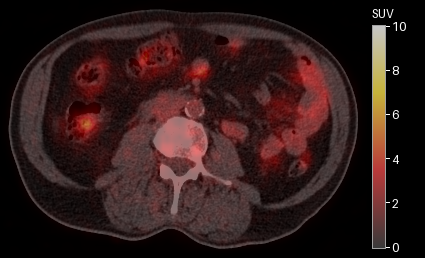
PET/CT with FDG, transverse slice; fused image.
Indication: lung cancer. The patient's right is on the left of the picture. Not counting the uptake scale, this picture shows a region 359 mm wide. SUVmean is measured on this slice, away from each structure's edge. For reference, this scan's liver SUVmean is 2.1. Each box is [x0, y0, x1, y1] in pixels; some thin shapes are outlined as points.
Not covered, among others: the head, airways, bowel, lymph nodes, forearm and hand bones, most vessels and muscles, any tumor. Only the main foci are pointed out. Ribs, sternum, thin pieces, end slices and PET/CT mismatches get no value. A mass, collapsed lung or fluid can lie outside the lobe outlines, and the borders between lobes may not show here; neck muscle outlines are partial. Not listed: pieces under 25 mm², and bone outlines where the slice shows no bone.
The slice passes through the abdomen.
The aorta is at [184, 99, 203, 116], SUVmean about 1.8, similar to the liver. Inferior vena cava at [164, 108, 179, 115]. Left deep back muscles [183, 183, 246, 233]: SUVmean about 0.6. The right deep back muscles are at [107, 179, 169, 227], SUVmean about 0.7. Left psoas, [209, 134, 240, 176], SUVmean about 0.9. The right psoas is at [113, 125, 151, 167], SUVmean about 1.0. Vertebra [153, 118, 210, 213]: SUVmean about 2.2.
There is also increased uptake at [81, 119, 91, 129] (peak SUV 5.2 in this picture), outside the named organs.